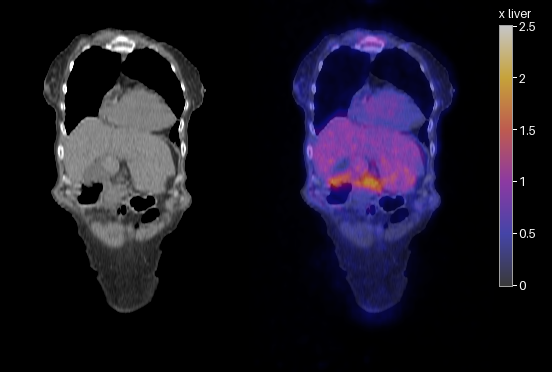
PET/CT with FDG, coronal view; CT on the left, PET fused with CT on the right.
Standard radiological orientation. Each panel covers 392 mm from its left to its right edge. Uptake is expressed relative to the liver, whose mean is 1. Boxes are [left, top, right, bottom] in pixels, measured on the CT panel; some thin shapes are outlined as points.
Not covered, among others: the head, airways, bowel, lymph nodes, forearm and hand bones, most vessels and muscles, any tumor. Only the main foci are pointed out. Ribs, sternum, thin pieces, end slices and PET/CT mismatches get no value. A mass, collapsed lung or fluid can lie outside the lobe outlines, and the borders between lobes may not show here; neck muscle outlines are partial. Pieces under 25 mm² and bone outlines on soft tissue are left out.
The plane lies in the front part of the trunk.
Anatomy and uptake:
Gallbladder: [83, 159, 105, 180]; mean uptake 1.0 times the liver's
Liver: [64, 116, 172, 196]; mean uptake on this slice 0.9 times the whole liver's mean
Right lower lobe: [66, 122, 76, 130]
Right middle lobe: [66, 81, 112, 124]; mean uptake 0.2 times the liver's
Left upper lobe: [122, 50, 183, 115] and [170, 122, 178, 140]; mean uptake 0.2 times the liver's
Right upper lobe: [69, 47, 120, 83]; mean uptake 0.2 times the liver's
Myocardium: [148, 103, 175, 127]
Right atrium: [99, 94, 112, 118]
Left ventricle: [156, 109, 170, 124]; mean uptake 0.5 times the liver's
Right ventricle: [110, 84, 160, 130]; mean uptake 0.7 times the liver's
Sternum: [108, 34, 134, 52]
Right ribs: [83, 47, 89, 49] and [70, 63, 72, 71] and [63, 84, 66, 93] and [61, 103, 64, 108] and [61, 125, 66, 133] and [59, 144, 63, 158]
Left ribs: [171, 66, 174, 71] and [181, 84, 183, 90] and [184, 103, 187, 108] and [179, 122, 183, 130] and [181, 144, 185, 155]